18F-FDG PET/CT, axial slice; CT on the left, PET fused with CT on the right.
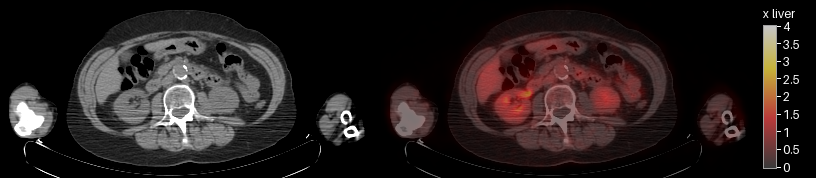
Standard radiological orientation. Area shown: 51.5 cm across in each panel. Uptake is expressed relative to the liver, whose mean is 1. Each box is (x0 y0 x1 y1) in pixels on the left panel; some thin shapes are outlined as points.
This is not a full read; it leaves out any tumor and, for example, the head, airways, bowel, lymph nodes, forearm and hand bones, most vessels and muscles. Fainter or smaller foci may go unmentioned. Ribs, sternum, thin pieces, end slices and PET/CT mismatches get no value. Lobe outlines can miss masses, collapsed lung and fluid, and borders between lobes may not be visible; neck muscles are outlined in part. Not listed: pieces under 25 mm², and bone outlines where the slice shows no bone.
Abdomen.
| Structure | Location | Uptake |
|---|---|---|
| gallbladder | (121 51 130 60) | - |
| left kidney | (208 86 238 113) | about 1.0 x liver |
| right kidney | (113 89 148 123) | about 1.2 x liver |
| liver | (95 56 121 103) and (146 38 182 54) | mean uptake on this slice 1.0 times the whole liver's mean |
| pancreas | (158 65 166 74) | - |
| stomach with its contents | (159 37 204 55) | about 0.5 x liver |
| aorta | (172 64 187 79) | about 0.7 x liver |
| IVC | (161 74 172 85) | - |
| left paraspinal muscles | (189 122 231 149) | about 0.3 x liver |
| right paraspinal muscles | (137 129 181 150) | about 0.3 x liver |
| left psoas muscle | (197 93 213 113) | about 0.3 x liver |
| right psoas muscle | (151 94 161 117) | - |
| right humerus | (14 102 43 129) | - |
| vertebra | outline 176,85 187,86 192,92 192,105 195,110 201,116 212,119 194,116 191,120 187,119 184,122 184,134 175,121 169,125 169,128 163,124 152,126 165,115 164,95 169,88 | about 0.5 x liver |
Increased uptake in or close to the right kidney lies at (145 92 148 95); up to 2.3 x liver.